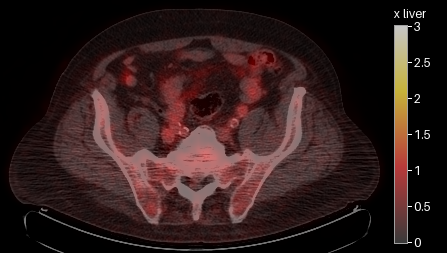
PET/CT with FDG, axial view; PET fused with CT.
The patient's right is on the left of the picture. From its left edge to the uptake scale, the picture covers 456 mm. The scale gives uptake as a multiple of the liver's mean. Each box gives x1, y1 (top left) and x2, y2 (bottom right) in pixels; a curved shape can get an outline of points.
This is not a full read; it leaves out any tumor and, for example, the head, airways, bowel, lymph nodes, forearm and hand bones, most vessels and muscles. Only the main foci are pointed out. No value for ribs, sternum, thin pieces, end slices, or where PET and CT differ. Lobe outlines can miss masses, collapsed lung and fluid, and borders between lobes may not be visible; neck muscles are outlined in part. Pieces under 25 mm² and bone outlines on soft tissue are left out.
Pelvis.
| Structure | Location | Uptake |
|---|---|---|
| left iliac artery | x1=236 y1=107 x2=246 y2=117 and x1=230 y1=120 x2=236 y2=127 | - |
| right iliac artery | x1=170 y1=121 x2=179 y2=131 | - |
| left iliac vein | x1=216 y1=128 x2=231 y2=141 | - |
| right iliac vein | x1=161 y1=129 x2=173 y2=143 | - |
| left paraspinal muscles | x1=202 y1=198 x2=225 y2=225 | about 0.3 x liver |
| right paraspinal muscles | x1=163 y1=199 x2=190 y2=225 | about 0.3 x liver |
| right gluteus maximus | outline 89,191 101,193 131,206 137,212 136,218 129,218 96,202 88,194 | about 0.2 x liver |
| left gluteus medius | outline 320,112 331,119 337,132 339,152 334,165 325,174 278,199 263,199 261,191 273,173 310,147 315,135 316,117 | about 0.2 x liver |
| right gluteus medius | outline 71,113 77,116 77,135 82,146 93,158 107,165 125,180 130,189 128,198 113,195 71,174 59,163 53,151 54,138 65,118 | about 0.2 x liver |
| left gluteus minimus | x1=291 y1=97 x2=314 y2=157 | - |
| right gluteus minimus | x1=80 y1=101 x2=107 y2=158 | about 0.2 x liver |
| left iliopsoas muscle | x1=238 y1=89 x2=293 y2=154 | about 0.2 x liver |
| right iliopsoas muscle | x1=108 y1=98 x2=157 y2=154 | about 0.3 x liver |
| left iliac bone | outline 298,87 305,90 301,99 300,139 294,149 264,179 244,217 234,222 229,211 232,194 250,172 254,163 253,154 271,154 284,141 294,89 | about 0.5 x liver |
| right iliac bone | outline 94,90 106,104 109,132 114,145 125,156 130,157 143,150 142,172 159,200 160,212 155,223 147,220 136,204 133,191 121,168 94,138 | about 0.5 x liver |
| sacrum | x1=143 y1=135 x2=252 y2=211 | about 0.6 x liver |